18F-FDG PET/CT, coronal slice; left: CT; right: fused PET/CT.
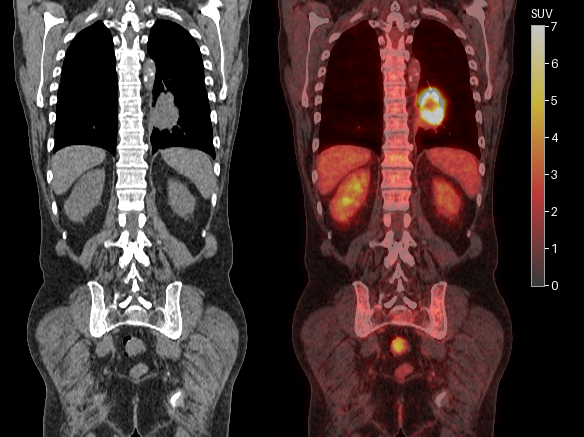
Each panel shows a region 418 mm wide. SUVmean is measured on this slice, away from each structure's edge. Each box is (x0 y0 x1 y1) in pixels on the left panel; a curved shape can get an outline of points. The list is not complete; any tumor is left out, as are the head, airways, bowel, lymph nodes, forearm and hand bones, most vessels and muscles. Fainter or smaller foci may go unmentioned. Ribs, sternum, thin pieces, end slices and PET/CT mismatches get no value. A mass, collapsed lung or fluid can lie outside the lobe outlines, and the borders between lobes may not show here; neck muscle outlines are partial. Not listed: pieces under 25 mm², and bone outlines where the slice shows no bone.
The plane lies in the back part of the trunk.
The left kidney is at (168 180 194 215), mean SUV 3.0. Right kidney, (64 169 104 220), mean SUV 3.5. Liver, (52 144 105 194), mean SUV 2.8. Lower lobe of the left lung, (150 60 214 157), mean SUV 0.7. Lower lobe of the right lung (53 64 116 153): mean SUV 0.6. Upper lobe of the left lung, (147 21 203 72), mean SUV 0.7. Upper lobe of the right lung (62 21 114 74): mean SUV 0.7. Spleen (160 146 214 198): mean SUV 2.5. The aorta is at (142 58 155 95). Left paraspinal muscles (142 248 171 288) and (134 0 151 14): mean SUV 0.7. The right paraspinal muscles are at (98 257 122 292) and (107 0 124 18), mean SUV 0.7. Left gluteus maximus (186 308 236 436): mean SUV 0.7. Right gluteus maximus, (37 306 89 436) and (97 409 103 417), mean SUV 0.7. Left gluteus medius, (180 285 204 327), mean SUV 0.8. Right gluteus medius, (70 283 91 329), mean SUV 0.7. The left psoas muscle is at (147 199 157 218). Right psoas muscle: (106 197 114 233). The left iliac bone is at (163 281 181 338), mean SUV 2.0. Left ischium: (170 392 180 406). Right iliac bone (88 281 105 337): mean SUV 1.8. Sacrum, (103 298 166 331) and (138 296 151 307) and (119 296 130 307), mean SUV 1.7. Left scapula outline 208,0 218,0 220,2 218,29 223,51 223,78 226,86 224,98 219,98 219,92 222,87 222,73 221,49 216,24 201,12 202,6 206,6: mean SUV 0.9. Right scapula outline 45,11 50,11 53,17 55,17 56,19 62,19 63,22 54,23 49,28 44,39 44,50 43,51 44,53 42,54 42,83 40,88 42,104 41,106 39,106 37,104 37,92 40,83 41,58 43,50 43,39 45,33 45,21 44,20: mean SUV 0.8. Vertebrae (parts of 17 levels), (125 2 133 10) and (144 6 150 14) and (108 8 112 12) and (121 13 138 22) and (113 21 126 31) and (131 23 144 31) and (119 36 138 53) and (118 53 140 68) and (118 69 140 85) and (119 86 140 100) and (119 101 141 115) and (119 118 143 130) and (117 131 146 147) and (116 150 145 166) and (116 169 145 187) and (117 189 144 209) and (119 214 124 224) and (139 214 144 226) and (104 231 151 263) and (145 255 148 265) and (119 257 122 267) and outline 132,264 134,264 134,267 138,275 140,276 141,280 139,280 139,278 135,275 134,277 128,278 125,282 125,278 130,273 and (132 279 138 290), mean SUV 2.4. Right ribs at (85 13 96 22) and (104 21 111 27) and (64 34 73 42) and (113 36 119 44) and (115 49 119 59) and (56 51 63 59) and (53 68 60 76) and (50 84 57 91) and (50 96 56 106) and (50 113 55 123) and (48 139 52 151) and (46 171 51 183) and (52 203 55 213). Left ribs: (158 9 181 20) and (145 21 153 27) and (191 30 200 38) and (141 36 146 42) and (200 47 207 55) and (140 51 143 59) and (204 62 210 70) and (205 77 212 85) and (207 92 214 102) and (210 111 216 123) and (213 137 218 147) and (214 163 218 175) and (212 193 215 205).
Increased uptake in or close to the right kidney lies at (76 197 87 205) and (83 182 95 190); brightest of these: SUV up to 5.5 here.
Increased uptake in the chest, left of the midline, next to the lower lobe of the left lung covers (151 86 180 125) (peak above the display maximum of SUV 7).
There is increased uptake outside the named organs at (128 339 137 350) (SUV up to 5.0 here).